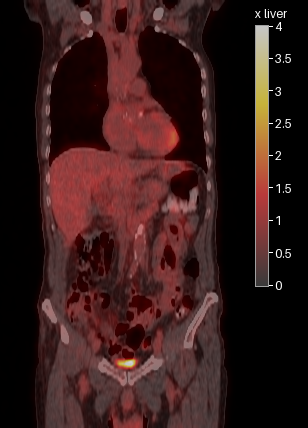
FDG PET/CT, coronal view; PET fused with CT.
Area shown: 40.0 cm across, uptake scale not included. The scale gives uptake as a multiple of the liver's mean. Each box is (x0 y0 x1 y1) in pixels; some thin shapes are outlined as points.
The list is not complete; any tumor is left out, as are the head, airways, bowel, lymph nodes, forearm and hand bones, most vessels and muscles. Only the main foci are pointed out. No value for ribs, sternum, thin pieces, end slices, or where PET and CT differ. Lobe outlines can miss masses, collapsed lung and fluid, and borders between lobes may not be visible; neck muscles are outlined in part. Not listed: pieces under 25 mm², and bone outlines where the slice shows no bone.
The plane lies in the middle of the trunk.
The urinary bladder is at (112 359 138 368), peak above 4 times the liver's mean, the top of the scale. Gallbladder at (93 203 96 215). The liver is at (51 147 159 243), here 1.0 times the whole liver's mean. Left lower lobe (164 125 206 171): mean uptake 0.2 times the liver's. Right lower lobe (50 122 109 161): mean uptake 0.2 times the liver's. Right middle lobe (50 97 107 136): mean uptake 0.2 times the liver's. Left upper lobe, (139 28 201 133), mean uptake 0.2 times the liver's. Right upper lobe, (51 34 106 99), mean uptake 0.3 times the liver's. The pancreas is at (139 178 167 202) and (110 197 130 221), mean uptake 0.8 times the liver's. Stomach, (157 159 184 180), mean uptake 0.8 times the liver's. The myocardium is at outline 150,112 166,112 166,115 169,116 178,131 179,143 175,149 167,152 166,155 152,155 151,152 145,152 144,149 140,149 136,131 138,131 140,140 151,150 167,150 168,147 172,146 174,140 174,134 168,122 164,121 163,118 159,118 158,115 150,115. Right atrium (102 106 135 152): mean uptake 0.8 times the liver's. Left ventricle (136 116 173 149): mean uptake 1.0 times the liver's. Aorta (115 53 140 86) and (133 225 144 258) and (127 109 134 118): mean uptake 0.8 times the liver's. Left external iliac artery: (158 331 162 340). Left common iliac artery at (141 259 144 268). The right common iliac artery is at (128 259 138 277). The right external iliac or femoral artery is at (88 331 94 340). The left external iliac or femoral vein is at (153 337 160 352). The right external iliac or femoral vein is at (91 337 99 352). Inferior vena cava: (118 150 126 158). Portal and splenic vein at (94 181 110 196). Pulmonary artery (128 78 145 96): mean uptake 0.7 times the liver's. Left gluteus minimus at (198 309 212 346). The left iliopsoas is at outline 198,306 200,308 197,315 186,328 179,347 180,365 184,366 185,369 191,369 192,372 188,383 185,386 180,386 175,377 172,356 165,349 163,341 168,328 177,328 178,325 181,325 185,319 192,315 194,309 197,309, mean uptake 0.3 times the liver's. Right iliopsoas (59 319 87 377): mean uptake 0.4 times the liver's. Left ilium outline 207,294 215,294 217,299 207,306 203,318 195,328 192,346 184,346 185,334 202,308: mean uptake 0.5 times the liver's. Left pubic bone outline 150,356 153,356 154,359 161,359 161,365 158,365 157,368 151,368 145,374 141,374 133,383 128,383 128,372 135,372 140,366 145,366: mean uptake 0.5 times the liver's. The right pubic bone is at (99 359 126 383), mean uptake 0.6 times the liver's. The right ilium is at (43 300 55 321). Right hip bone: (61 325 68 343). The left clavicle is at (154 9 162 18). Right clavicle at (81 12 91 24). The right ribs are at (81 31 91 40) and (65 47 69 52) and (53 62 55 71) and (47 84 50 93) and (46 106 49 115) and (46 125 50 133) and (45 147 49 158) and (46 175 49 183) and (47 197 50 205). The left ribs are at (155 28 164 33) and (179 41 184 46) and (194 53 198 61) and (201 69 204 77) and (202 87 204 96) and (202 109 206 121) and (204 131 208 143) and (206 156 209 168) and (207 181 209 190) and (206 209 209 215).